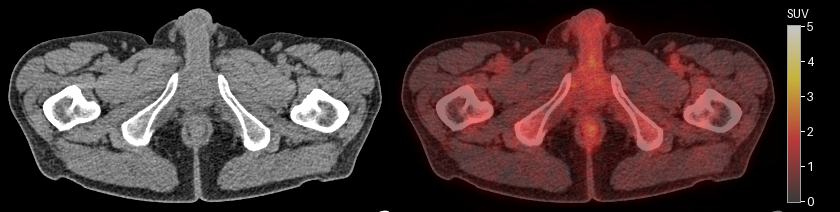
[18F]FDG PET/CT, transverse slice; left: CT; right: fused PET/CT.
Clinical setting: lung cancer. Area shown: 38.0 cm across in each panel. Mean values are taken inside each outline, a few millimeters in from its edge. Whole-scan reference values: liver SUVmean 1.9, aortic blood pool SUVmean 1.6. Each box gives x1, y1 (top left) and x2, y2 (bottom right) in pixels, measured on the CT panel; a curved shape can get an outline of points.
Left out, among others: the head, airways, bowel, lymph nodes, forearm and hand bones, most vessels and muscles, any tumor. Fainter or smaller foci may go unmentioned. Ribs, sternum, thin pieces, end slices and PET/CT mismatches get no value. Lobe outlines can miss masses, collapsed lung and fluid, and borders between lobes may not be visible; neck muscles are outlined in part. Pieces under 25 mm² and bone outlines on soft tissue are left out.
Pelvic level.
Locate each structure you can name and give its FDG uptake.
Structures:
- Left gluteus maximus: x1=220 y1=144 x2=336 y2=189; SUVmean 0.7
- Right gluteus maximus: x1=55 y1=142 x2=174 y2=189; SUVmean 0.6
- Left iliopsoas: x1=299 y1=76 x2=314 y2=90
- Right iliopsoas: x1=80 y1=76 x2=91 y2=87
- Left inferior pubic (ischiopubic) ramus and ischium: outline 218,74 227,80 228,89 237,103 268,128 268,141 261,149 252,150 245,146 242,128 218,89; SUVmean 1.4
- Right inferior pubic (ischiopubic) ramus and ischium: outline 175,73 176,87 154,116 147,143 129,143 123,136 122,125 153,104; SUVmean 1.5
- Left femur: x1=291 y1=89 x2=348 y2=132; SUVmean 0.9
- Right femur: x1=43 y1=85 x2=99 y2=130; SUVmean 0.9